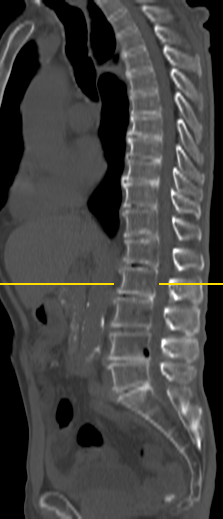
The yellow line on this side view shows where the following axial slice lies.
The slice is at L2.
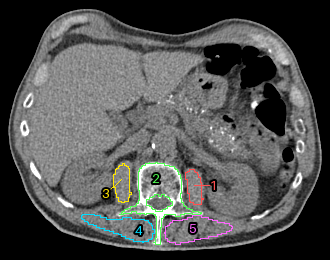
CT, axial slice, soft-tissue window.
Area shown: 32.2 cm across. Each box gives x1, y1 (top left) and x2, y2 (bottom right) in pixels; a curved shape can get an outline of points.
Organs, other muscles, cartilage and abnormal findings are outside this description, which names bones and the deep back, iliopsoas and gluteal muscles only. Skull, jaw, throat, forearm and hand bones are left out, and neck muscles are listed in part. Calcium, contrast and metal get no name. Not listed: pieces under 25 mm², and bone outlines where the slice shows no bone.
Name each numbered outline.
1: left psoas
2: L2 vertebra
3: right psoas
4: right deep back muscles
5: left deep back muscles
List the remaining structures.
Left 10th rib: x1=296 y1=140 x2=303 y2=151
Left 11th rib: x1=293 y1=172 x2=301 y2=187
Left 12th rib: x1=252 y1=211 x2=268 y2=218
Right 9th rib: x1=24 y1=94 x2=32 y2=107
Right 10th rib: x1=21 y1=120 x2=27 y2=134
Right 11th rib: x1=30 y1=163 x2=40 y2=177
Right 12th rib: x1=58 y1=198 x2=71 y2=205